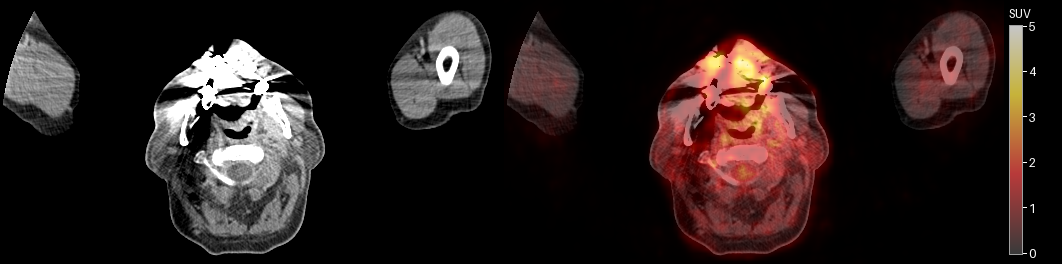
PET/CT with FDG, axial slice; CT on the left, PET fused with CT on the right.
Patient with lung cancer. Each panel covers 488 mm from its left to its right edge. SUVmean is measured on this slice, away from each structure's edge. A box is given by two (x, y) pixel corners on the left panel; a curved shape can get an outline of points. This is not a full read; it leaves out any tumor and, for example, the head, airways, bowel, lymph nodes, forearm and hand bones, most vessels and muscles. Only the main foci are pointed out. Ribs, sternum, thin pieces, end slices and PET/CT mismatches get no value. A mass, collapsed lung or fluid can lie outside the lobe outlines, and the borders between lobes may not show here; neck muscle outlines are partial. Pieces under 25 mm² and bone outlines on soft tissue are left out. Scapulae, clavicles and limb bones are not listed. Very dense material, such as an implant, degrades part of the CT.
Level of the upper cervical spine.
Cervical vertebrae (parts of two levels) (226, 145)-(259, 161) and (212, 148)-(225, 164) and (258, 148)-(262, 159) and (197, 151)-(208, 165) and (212, 170)-(234, 184): SUVmean 1.3.
Focal uptake at the level of the upper neck, over 4 cm in front of the spine, near the midline, at (230, 56)-(249, 79): peak SUV 4.4 in this picture. Focal uptake at the level of the upper neck, over 4 cm in front of the spine, at (255, 75)-(264, 87): peak SUV 4.3 in this picture. Focal uptake at the level of the upper neck, over 4 cm in front of the spine, at (203, 54)-(216, 69): peak SUV 3.7 in this picture.